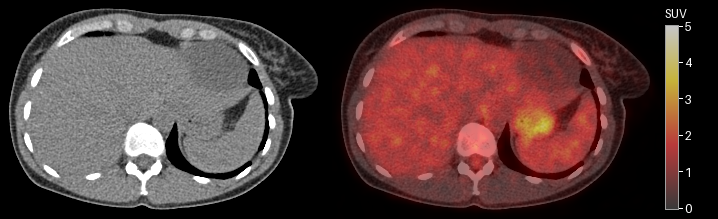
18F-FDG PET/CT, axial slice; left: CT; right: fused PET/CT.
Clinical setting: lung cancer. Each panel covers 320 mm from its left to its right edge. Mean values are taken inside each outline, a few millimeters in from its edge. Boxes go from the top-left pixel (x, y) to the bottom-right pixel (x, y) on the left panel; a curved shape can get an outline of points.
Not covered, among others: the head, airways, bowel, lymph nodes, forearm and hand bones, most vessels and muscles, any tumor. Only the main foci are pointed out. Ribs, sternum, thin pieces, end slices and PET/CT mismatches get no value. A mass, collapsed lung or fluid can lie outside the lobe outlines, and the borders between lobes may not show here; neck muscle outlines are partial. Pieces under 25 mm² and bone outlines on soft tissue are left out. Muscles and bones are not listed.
Level of the lung bases and upper abdomen.
The liver is at (32, 36) to (220, 172), mean SUV 1.6. The lower lobe of the left lung is at outline (173, 127) (178, 152) (185, 162) (199, 172) (224, 175) (241, 169) (249, 162) (249, 165) (237, 174) (224, 178) (196, 175) (178, 168) (170, 160) (165, 146) and (259, 122) to (268, 148) and (250, 79) to (260, 88). The upper lobe of the left lung is at (249, 70) to (257, 81). The spleen is at (184, 95) to (263, 172), mean SUV 1.7. Stomach with its contents, (178, 106) to (223, 140), mean SUV 2.8. Aorta, (153, 112) to (174, 131), mean SUV 1.3. The IVC is at (127, 109) to (134, 117).